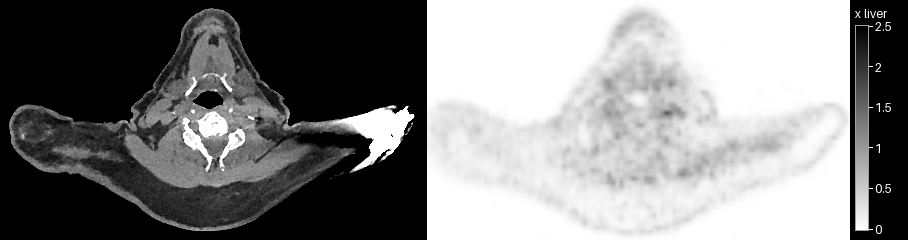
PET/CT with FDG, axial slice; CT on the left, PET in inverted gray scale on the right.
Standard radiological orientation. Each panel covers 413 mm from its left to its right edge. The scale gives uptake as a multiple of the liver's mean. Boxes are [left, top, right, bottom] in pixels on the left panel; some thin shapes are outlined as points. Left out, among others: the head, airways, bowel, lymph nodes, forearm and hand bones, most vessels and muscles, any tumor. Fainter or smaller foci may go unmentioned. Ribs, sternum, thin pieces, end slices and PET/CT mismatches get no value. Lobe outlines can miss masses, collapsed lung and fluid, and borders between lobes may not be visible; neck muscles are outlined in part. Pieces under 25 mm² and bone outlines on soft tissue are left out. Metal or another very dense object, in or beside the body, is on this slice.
Middle of the neck.
Left deep back muscles (part) at [228, 161, 237, 174]. The cervical vertebrae (parts of two levels) are at [199, 112, 226, 130] and [183, 123, 244, 156], mean uptake 0.6 times the liver's.